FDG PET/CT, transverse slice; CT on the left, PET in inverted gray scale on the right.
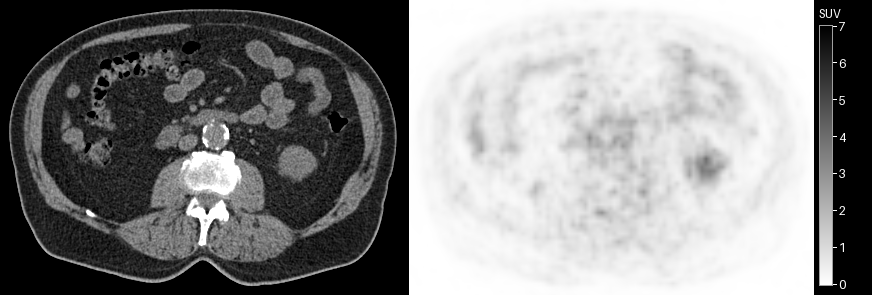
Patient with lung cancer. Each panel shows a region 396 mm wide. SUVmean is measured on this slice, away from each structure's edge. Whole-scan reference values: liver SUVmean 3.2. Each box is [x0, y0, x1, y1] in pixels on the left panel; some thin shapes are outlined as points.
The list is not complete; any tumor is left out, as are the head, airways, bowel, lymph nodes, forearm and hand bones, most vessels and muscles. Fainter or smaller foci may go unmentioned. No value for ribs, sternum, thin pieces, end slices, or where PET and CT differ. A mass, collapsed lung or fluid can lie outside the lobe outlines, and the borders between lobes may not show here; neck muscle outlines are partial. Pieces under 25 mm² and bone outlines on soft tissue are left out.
The slice passes through the abdomen.
On this slice:
- Left kidney: [279, 146, 315, 179]; mean SUV 2.6, below the liver
- Aorta: [202, 122, 229, 148]; mean SUV 2.0, below the liver
- IVC: [179, 134, 197, 150]; mean SUV 2.1, below the liver
- Left paraspinal muscles: [212, 217, 285, 258]; mean SUV 0.8
- Right paraspinal muscles: [125, 216, 197, 256]; mean SUV 0.8
- Left psoas muscle: [236, 162, 263, 208]; mean SUV 0.9
- Right psoas muscle: [152, 162, 178, 205]; mean SUV 0.8
- Vertebrae (parts of two levels): [182, 154, 238, 193] and [186, 199, 197, 215] and [216, 200, 228, 219] and [192, 206, 221, 244]; mean SUV 1.2